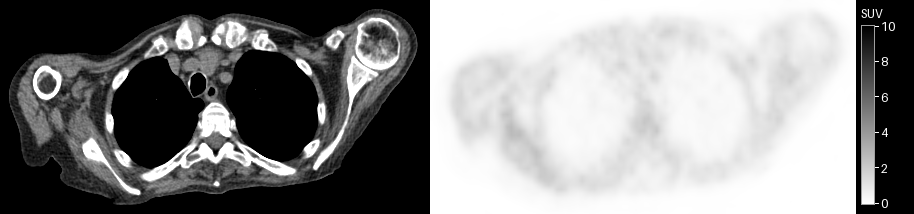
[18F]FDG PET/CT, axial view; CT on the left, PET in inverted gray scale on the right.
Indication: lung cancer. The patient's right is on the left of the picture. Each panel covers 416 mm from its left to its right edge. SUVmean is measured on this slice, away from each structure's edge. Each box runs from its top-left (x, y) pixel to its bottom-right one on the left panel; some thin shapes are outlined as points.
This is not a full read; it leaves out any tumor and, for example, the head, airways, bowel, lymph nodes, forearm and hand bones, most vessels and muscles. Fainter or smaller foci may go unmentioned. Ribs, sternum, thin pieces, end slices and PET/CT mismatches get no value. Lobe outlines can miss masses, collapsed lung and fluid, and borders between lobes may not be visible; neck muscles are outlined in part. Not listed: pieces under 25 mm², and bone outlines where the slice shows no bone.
Chest.
| Structure | Location | Uptake |
|---|---|---|
| left lower lobe | (240, 129) to (311, 159) | SUVmean 0.3 |
| left upper lobe | (227, 51) to (316, 133) | SUVmean 0.3 |
| right upper lobe | (113, 58) to (202, 165) | SUVmean 0.3 |
| left deep back muscles | (220, 160) to (248, 178) | SUVmean 0.7 |
| right deep back muscles | (183, 160) to (213, 182) | SUVmean 1.0 |
| left clavicle | (225, 21) to (246, 46) | SUVmean 1.4 |
| right clavicle | (175, 22) to (193, 47) | SUVmean 1.2 |
| left humerus | (355, 18) to (399, 70) | SUVmean 0.7 |
| right humerus | (33, 66) to (60, 99) | SUVmean 1.2 |
| left scapula | outline (353, 55) (377, 74) (353, 98) (345, 131) (316, 168) (317, 160) (347, 118) (347, 74) and (328, 31) to (342, 46) | SUVmean 1.6 |
| right scapula | outline (90, 139) (96, 143) (116, 175) (137, 193) (127, 191) (104, 164) (93, 162) (86, 157) (83, 146) | SUVmean 1.8 |
| sternum | (211, 22) to (227, 43) and (191, 24) to (206, 44) | - |
| vertebrae (parts of three levels) | (203, 103) to (226, 114) and (201, 115) to (229, 136) and (181, 143) to (249, 167) | SUVmean 1.8 |
| right ribs | (144, 38) to (166, 57) and (112, 69) to (126, 88) and (107, 115) to (112, 131) and outline (196, 137) (197, 145) (179, 164) (157, 178) (144, 178) (144, 174) (171, 160) and (115, 151) to (129, 167) | - |
| left ribs | (254, 32) to (276, 51) and (297, 60) to (311, 74) and (318, 103) to (323, 124) and outline (232, 138) (266, 159) (274, 160) (293, 171) (275, 173) (252, 161) (234, 144) and (304, 140) to (317, 158) | - |